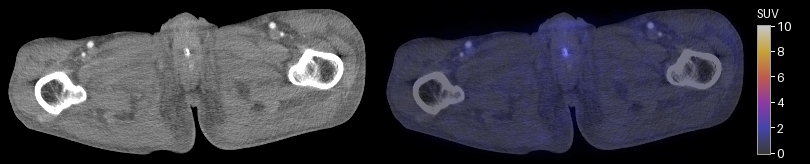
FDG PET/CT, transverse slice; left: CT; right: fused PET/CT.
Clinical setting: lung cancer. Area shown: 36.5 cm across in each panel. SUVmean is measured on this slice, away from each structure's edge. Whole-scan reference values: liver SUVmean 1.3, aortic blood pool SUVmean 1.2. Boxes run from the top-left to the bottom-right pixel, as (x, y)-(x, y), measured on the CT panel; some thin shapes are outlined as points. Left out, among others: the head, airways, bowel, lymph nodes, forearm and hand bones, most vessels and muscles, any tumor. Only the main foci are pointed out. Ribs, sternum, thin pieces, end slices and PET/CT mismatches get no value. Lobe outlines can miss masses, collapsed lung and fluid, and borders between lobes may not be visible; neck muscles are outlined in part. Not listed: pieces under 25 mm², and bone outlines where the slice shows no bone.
Level of the upper thighs, below the pelvic bones.
On this slice:
Left gluteus maximus: (228, 99)-(338, 138); SUVmean 0.5
Right gluteus maximus: (62, 118)-(164, 145); SUVmean 0.5
Left femur: (289, 49)-(343, 89); SUVmean 0.3
Right femur: (35, 71)-(86, 114); SUVmean 0.3